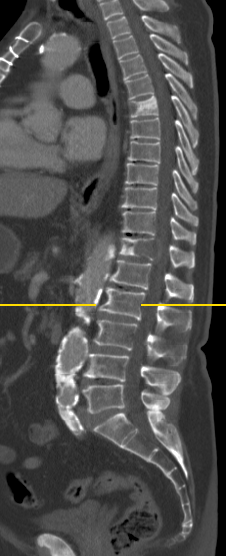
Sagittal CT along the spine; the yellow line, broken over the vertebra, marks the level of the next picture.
The slice is at L2.
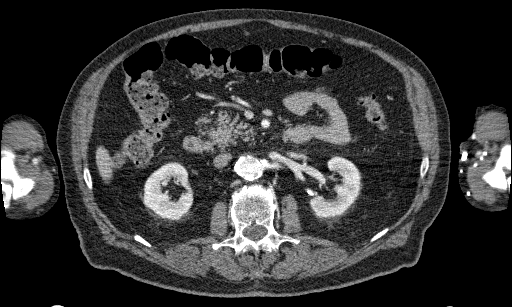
Transverse CT slice, soft-tissue window.
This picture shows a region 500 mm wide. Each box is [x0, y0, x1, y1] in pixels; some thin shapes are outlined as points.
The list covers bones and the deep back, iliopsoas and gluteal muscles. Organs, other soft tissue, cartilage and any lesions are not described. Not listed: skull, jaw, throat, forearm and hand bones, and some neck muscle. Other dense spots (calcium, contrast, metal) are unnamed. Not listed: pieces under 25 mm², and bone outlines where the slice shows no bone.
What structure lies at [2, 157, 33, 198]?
Right humerus.
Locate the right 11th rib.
At [84, 167, 91, 186].
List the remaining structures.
Left humerus: [484, 145, 509, 189]
Left 11th rib: [421, 158, 428, 176]
Right deep back muscles: [172, 249, 251, 277]
Left 12th rib: [372, 229, 388, 239]
L2 vertebra: outline 254,184 273,192 276,206 271,223 274,231 296,242 283,240 277,248 267,242 261,242 257,248 246,243 237,253 230,245 214,248 214,244 235,236 232,195 241,187
Right psoas: [211, 203, 227, 233]
Left psoas: [283, 197, 299, 229]
Part of L1: [263, 246, 270, 250]
Right 12th rib: [135, 235, 150, 245]
Left deep back muscles: [264, 243, 339, 277]